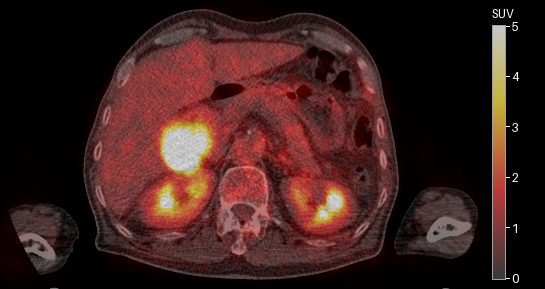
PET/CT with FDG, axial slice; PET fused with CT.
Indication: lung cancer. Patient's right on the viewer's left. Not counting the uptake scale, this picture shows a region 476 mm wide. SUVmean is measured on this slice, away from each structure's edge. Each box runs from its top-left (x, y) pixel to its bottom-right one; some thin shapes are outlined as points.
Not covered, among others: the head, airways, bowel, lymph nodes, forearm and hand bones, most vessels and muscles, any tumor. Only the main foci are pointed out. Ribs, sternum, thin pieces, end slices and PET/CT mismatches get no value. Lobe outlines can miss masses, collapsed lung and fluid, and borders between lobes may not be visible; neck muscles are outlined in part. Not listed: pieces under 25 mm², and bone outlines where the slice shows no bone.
Abdomen.
Anatomy and uptake:
- Left adrenal gland: (278, 153) to (292, 166)
- Left kidney: (281, 176) to (355, 232); SUVmean about 2.5, well above the liver
- Right kidney: (138, 169) to (215, 226); SUVmean about 2.5, well above the liver
- Liver: outline (195, 38) (206, 39) (212, 44) (282, 42) (303, 47) (305, 51) (282, 65) (243, 78) (242, 82) (215, 82) (211, 94) (179, 108) (177, 115) (181, 123) (203, 126) (214, 132) (207, 137) (203, 129) (196, 128) (193, 133) (183, 126) (167, 130) (162, 154) (167, 164) (178, 171) (156, 175) (123, 214) (116, 214) (107, 202) (101, 175) (104, 139) (116, 98) (144, 56) and (199, 153) to (203, 162); SUVmean about 1.1
- Pancreas: outline (244, 95) (275, 99) (297, 118) (308, 141) (311, 157) (320, 169) (318, 174) (310, 174) (292, 162) (286, 136) (265, 109) (250, 109) (235, 122) (227, 118) (223, 104); SUVmean about 1.2, similar to the liver
- Stomach: (238, 78) to (345, 152); SUVmean about 0.9, below the liver
- Aorta: (233, 135) to (265, 162); SUVmean about 1.4, above the liver
- Inferior vena cava: (203, 132) to (228, 160); SUVmean about 1.2, similar to the liver
- Portal and splenic vein: (179, 106) to (228, 126) and (255, 109) to (268, 117); SUVmean about 1.7, above the liver
- Left deep back muscles: (249, 232) to (311, 263); SUVmean about 0.5
- Right deep back muscles: (162, 230) to (229, 260); SUVmean about 0.5
- Left humerus: (427, 217) to (470, 242); SUVmean about 0.2
- Right humerus: (19, 233) to (55, 259); SUVmean about 0.3
- Vertebrae (parts of two levels): (216, 166) to (269, 237) and (227, 220) to (255, 254); SUVmean about 1.3
- Right ribs: (103, 107) to (109, 124) and (95, 143) to (101, 160) and (96, 187) to (105, 205) and (118, 226) to (131, 237) and (160, 232) to (184, 239)
- Left ribs: (377, 119) to (383, 136) and (380, 152) to (386, 167) and (378, 189) to (385, 206) and (355, 223) to (367, 235) and (307, 241) to (330, 245)
Increased uptake in or close to the left kidney lies at (319, 192) to (341, 218); peak over SUV 5, where the scale ends. Increased uptake in or close to the right kidney lies at (160, 189) to (173, 208); peak over SUV 5, where the scale ends.
Further areas of uptake in the abdomen or pelvis: (163, 127) to (208, 172); peak over SUV 5, where the scale ends.